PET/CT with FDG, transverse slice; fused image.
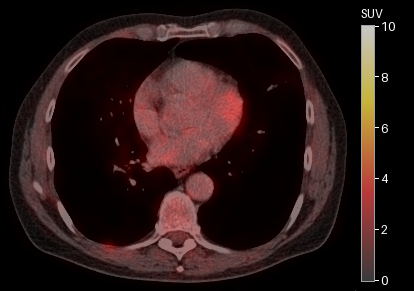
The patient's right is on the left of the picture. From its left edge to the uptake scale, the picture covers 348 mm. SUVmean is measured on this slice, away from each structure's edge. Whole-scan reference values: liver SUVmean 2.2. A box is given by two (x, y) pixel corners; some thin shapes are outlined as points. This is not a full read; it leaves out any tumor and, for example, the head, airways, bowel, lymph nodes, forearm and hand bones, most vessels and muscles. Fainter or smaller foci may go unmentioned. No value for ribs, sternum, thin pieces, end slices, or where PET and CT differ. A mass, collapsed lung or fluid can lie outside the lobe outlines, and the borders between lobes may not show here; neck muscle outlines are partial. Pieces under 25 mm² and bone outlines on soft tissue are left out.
The slice passes through the chest.
[{"structure": "left lower lobe", "location": "(199, 101)-(306, 247)", "uptake": "SUVmean 0.2, well below the liver"}, {"structure": "right lower lobe", "location": "(53, 96)-(175, 244)", "uptake": "SUVmean 0.2, well below the liver"}, {"structure": "right middle lobe", "location": "(57, 41)-(169, 138)", "uptake": "SUVmean 0.4, well below the liver"}, {"structure": "left upper lobe", "location": "(177, 34)-(304, 130)", "uptake": "SUVmean 0.3, well below the liver"}, {"structure": "right upper lobe", "location": "(113, 39)-(139, 43) and (163, 39)-(176, 46)"}, {"structure": "myocardium", "location": "(193, 81)-(245, 141)", "uptake": "SUVmean 2.1, similar to the liver"}, {"structure": "left atrium", "location": "(150, 122)-(216, 166)", "uptake": "SUVmean 1.8, below the liver"}, {"structure": "right atrium", "location": "(130, 81)-(159, 137)", "uptake": "SUVmean 1.8, below the liver"}, {"structure": "left ventricle", "location": "(188, 99)-(230, 134)"}, {"structure": "right ventricle", "location": "(160, 59)-(219, 97)", "uptake": "SUVmean 1.3, below the liver"}, {"structure": "aorta", "location": "(162, 98)-(189, 129) and (186, 173)-(213, 200)", "uptake": "SUVmean 1.7, below the liver"}, {"structure": "left deep back muscles", "location": "(185, 250)-(230, 271)", "uptake": "SUVmean 1.1"}, {"structure": "right deep back muscles", "location": "(130, 250)-(173, 269)", "uptake": "SUVmean 0.9"}, {"structure": "right scapula", "location": "(34, 183)-(41, 192)"}, {"structure": "sternum", "location": "(164, 24)-(208, 38)"}, {"structure": "vertebrae (parts of two levels)", "location": "(159, 193)-(196, 234) and (162, 239)-(170, 243) and (185, 239)-(192, 243) and (159, 242)-(195, 258)", "uptake": "SUVmean 2.1"}, {"structure": "right ribs", "location": "(65, 53)-(85, 72) and (46, 101)-(55, 121) and (48, 147)-(53, 170) and (59, 202)-(75, 232) and (128, 225)-(160, 249)"}, {"structure": "left ribs", "location": "(277, 42)-(301, 69) and (307, 101)-(313, 124) and (303, 148)-(310, 170) and (287, 196)-(301, 229) and (193, 227)-(225, 252)"}]